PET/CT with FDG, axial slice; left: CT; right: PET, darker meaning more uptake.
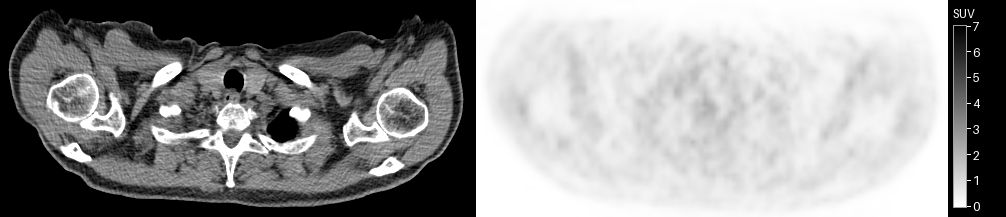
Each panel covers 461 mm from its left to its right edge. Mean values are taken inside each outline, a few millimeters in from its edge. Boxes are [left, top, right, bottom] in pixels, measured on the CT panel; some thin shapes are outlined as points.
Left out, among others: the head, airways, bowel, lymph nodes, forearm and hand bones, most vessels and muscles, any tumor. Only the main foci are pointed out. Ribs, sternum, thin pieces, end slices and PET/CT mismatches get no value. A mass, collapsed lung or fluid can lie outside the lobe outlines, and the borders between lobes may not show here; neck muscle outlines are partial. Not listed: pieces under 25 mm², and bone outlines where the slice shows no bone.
Level of the thoracic inlet.
[{"structure": "left upper lobe", "location": "[269, 112, 294, 140]"}, {"structure": "left thyroid lobe", "location": "[245, 69, 263, 93]", "uptake": "SUVmean about 1.2"}, {"structure": "right thyroid lobe", "location": "[208, 66, 225, 96]", "uptake": "SUVmean about 1.6"}, {"structure": "left deep back muscles", "location": "[237, 152, 268, 180]", "uptake": "SUVmean about 1.0"}, {"structure": "right deep back muscles", "location": "[189, 149, 224, 179]", "uptake": "SUVmean about 1.0"}, {"structure": "left clavicle", "location": "[279, 65, 312, 88]", "uptake": "SUVmean about 1.1"}, {"structure": "right clavicle", "location": "[151, 63, 181, 88]", "uptake": "SUVmean about 0.8"}, {"structure": "left humerus", "location": "[376, 87, 427, 137]", "uptake": "SUVmean about 0.5"}, {"structure": "right humerus", "location": "[47, 73, 98, 124]", "uptake": "SUVmean about 0.5"}, {"structure": "left scapula", "location": "[344, 113, 391, 145] and [370, 158, 402, 175]", "uptake": "SUVmean about 0.8"}, {"structure": "right scapula", "location": "[78, 96, 125, 136] and [62, 143, 89, 161]", "uptake": "SUVmean about 0.9"}, {"structure": "vertebrae (parts of two levels)", "location": "[217, 104, 248, 128] and outline 217,132 221,132 226,148 233,149 243,135 248,134 267,151 263,154 243,150 238,154 231,174 231,187 226,184 228,171 222,152 198,145", "uptake": "SUVmean about 1.5"}, {"structure": "right ribs", "location": "[160, 106, 179, 116] and [152, 128, 210, 142]"}, {"structure": "left ribs", "location": "[289, 108, 308, 120] and [258, 135, 313, 153]"}]